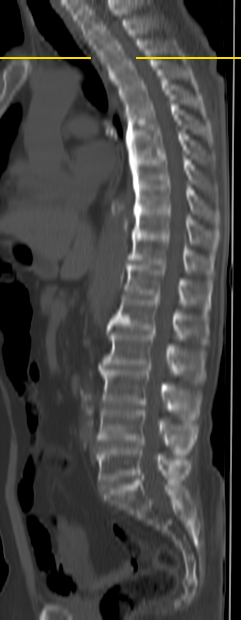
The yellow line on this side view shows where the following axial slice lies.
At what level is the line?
Level: T3.
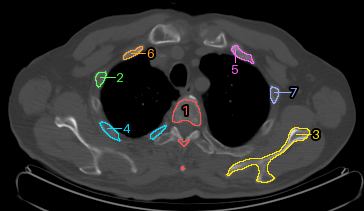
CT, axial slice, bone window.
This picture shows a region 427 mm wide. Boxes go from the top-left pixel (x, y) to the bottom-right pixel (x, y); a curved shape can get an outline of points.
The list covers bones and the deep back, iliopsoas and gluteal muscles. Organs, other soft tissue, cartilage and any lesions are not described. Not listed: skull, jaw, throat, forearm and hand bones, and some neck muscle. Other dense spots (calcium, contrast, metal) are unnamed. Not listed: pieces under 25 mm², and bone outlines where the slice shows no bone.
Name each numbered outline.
1: T3 vertebra
2: right 2nd rib
3: left scapula
4: right 4th rib
5: left 1st rib
6: right 1st rib
7: left 2nd rib
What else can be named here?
Part of T2: (185, 96) to (194, 100)
Part of T4: (155, 127) to (181, 145) and (196, 140) to (212, 153) and (186, 130) to (198, 139)
Left 3rd rib: (262, 120) to (272, 134)
Left 4th rib: outline (204, 131) (223, 146) (230, 148) (248, 146) (250, 149) (247, 153) (239, 156) (217, 152) (205, 137)
Right 3rd rib: (92, 97) to (100, 111)
Sternum: (201, 29) to (208, 36)
Left clavicle: (204, 32) to (228, 48)
Right clavicle: (147, 25) to (179, 44)
Right scapula: outline (66, 115) (76, 119) (80, 133) (88, 142) (96, 146) (111, 146) (126, 154) (133, 161) (136, 170) (132, 170) (130, 162) (123, 156) (103, 152) (97, 160) (99, 173) (82, 171) (80, 168) (91, 161) (91, 154) (68, 128) (59, 127) (55, 123) (57, 116)
Left deep back muscles: (187, 145) to (208, 166)
Right deep back muscles: (152, 143) to (178, 165)